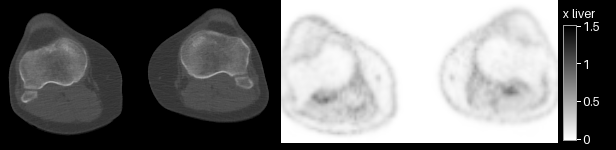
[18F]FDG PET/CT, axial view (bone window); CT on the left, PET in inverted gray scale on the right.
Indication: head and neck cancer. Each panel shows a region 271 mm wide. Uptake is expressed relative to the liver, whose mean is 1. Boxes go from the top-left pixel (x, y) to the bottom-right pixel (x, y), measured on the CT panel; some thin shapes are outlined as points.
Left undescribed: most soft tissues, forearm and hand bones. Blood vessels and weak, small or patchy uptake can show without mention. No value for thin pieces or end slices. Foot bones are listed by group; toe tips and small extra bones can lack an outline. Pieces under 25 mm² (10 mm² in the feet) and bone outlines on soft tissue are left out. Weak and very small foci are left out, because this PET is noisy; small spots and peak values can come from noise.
At or near the knees.
| Structure | Location | Uptake |
|---|---|---|
| left fibula | (233, 73) to (253, 88) | - |
| right fibula | (20, 89) to (38, 102) | - |
| left tibia | (180, 31) to (249, 79) | mean uptake 0.1 times the liver's |
| right tibia | (18, 38) to (87, 90) | mean uptake 0.1 times the liver's |